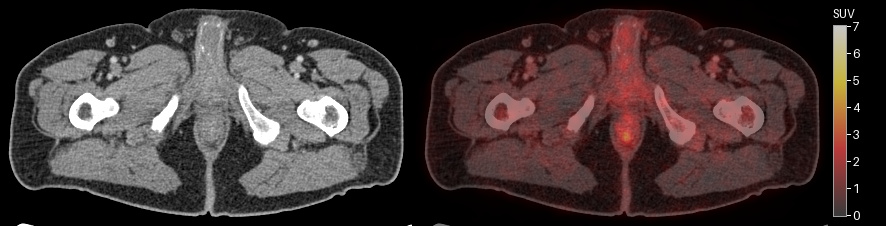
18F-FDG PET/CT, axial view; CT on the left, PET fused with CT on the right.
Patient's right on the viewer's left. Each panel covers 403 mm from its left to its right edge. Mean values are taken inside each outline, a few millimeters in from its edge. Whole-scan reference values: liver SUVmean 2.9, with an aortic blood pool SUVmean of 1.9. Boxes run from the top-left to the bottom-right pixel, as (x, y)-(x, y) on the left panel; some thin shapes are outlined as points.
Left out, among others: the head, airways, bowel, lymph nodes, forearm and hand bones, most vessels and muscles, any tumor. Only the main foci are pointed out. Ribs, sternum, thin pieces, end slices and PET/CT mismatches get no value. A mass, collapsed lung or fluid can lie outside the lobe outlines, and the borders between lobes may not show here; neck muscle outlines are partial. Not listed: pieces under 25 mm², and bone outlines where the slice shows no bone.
Pelvic level.
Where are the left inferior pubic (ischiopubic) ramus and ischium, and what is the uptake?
Outline (240, 84) (245, 87) (251, 105) (279, 126) (273, 140) (263, 143) (255, 139) (254, 129) (238, 97); SUVmean 1.4.
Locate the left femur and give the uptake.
At (298, 96)-(347, 135); SUVmean 1.1.
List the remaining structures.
Right femur: (69, 92)-(118, 130); SUVmean 1.1
Left gluteus maximus: (244, 147)-(360, 194); SUVmean 0.5
Right inferior pubic (ischiopubic) ramus and ischium: (152, 95)-(177, 131)
Right gluteus maximus: (57, 141)-(176, 189); SUVmean 0.6